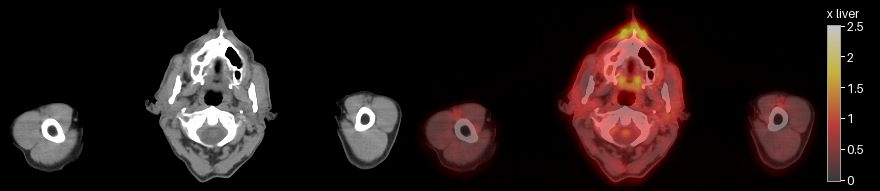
PET/CT with FDG, axial slice; left: CT; right: fused PET/CT.
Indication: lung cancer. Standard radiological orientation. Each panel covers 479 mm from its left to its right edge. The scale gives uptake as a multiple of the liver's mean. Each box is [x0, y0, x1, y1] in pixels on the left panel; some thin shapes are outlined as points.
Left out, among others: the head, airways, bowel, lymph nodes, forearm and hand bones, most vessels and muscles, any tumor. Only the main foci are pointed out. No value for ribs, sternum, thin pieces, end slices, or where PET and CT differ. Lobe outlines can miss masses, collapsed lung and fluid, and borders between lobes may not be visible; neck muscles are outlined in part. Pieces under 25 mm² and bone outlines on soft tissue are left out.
Level of the upper cervical spine.
[{"structure": "left humerus", "location": "[355, 107, 374, 130]", "uptake": "about 0.2 x liver"}, {"structure": "right humerus", "location": "[41, 119, 64, 142]", "uptake": "about 0.1 x liver"}, {"structure": "cervical vertebrae (parts of two levels)", "location": "outline 210,107 231,114 237,124 230,140 222,145 217,145 229,132 215,113 207,114 194,131 201,143 189,136 189,130 178,119 178,113 191,114 and [208, 114, 216, 124]"}]
Focal uptake at the level of the upper neck, over 4 cm in front of the spine, near the midline, at [205, 23, 234, 40]: up to 1.9 x liver.